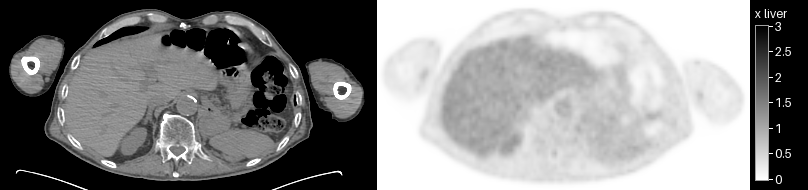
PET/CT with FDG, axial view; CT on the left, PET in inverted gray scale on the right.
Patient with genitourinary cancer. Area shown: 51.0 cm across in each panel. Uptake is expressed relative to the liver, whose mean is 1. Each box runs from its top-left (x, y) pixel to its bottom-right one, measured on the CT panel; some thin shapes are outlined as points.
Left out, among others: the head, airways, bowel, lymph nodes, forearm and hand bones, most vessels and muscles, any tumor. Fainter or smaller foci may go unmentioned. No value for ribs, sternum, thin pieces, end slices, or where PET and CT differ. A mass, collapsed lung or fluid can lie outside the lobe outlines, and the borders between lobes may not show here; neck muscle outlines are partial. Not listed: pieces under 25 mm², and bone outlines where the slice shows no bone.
Level of the lung bases and upper abdomen.
Outlined structures:
- Right adrenal: (143, 108) to (152, 124)
- Right kidney: (121, 129) to (146, 154); about 1.1 x liver
- Liver: (65, 36) to (219, 156); here 1.0 times the whole liver's mean
- Middle lobe of the right lung: outline (124, 28) (147, 29) (123, 35) (94, 46) (99, 41)
- Spleen: (208, 129) to (273, 157); about 0.7 x liver
- Stomach with its contents: (219, 63) to (251, 111) and (199, 96) to (231, 136); about 0.7 x liver
- Aorta: (176, 96) to (196, 115); about 0.8 x liver
- IVC: (147, 95) to (168, 107); about 0.8 x liver
- Left paraspinal muscles: (181, 159) to (220, 175); about 0.3 x liver
- Right paraspinal muscles: (134, 157) to (172, 174); about 0.4 x liver
- Left humerus: (333, 82) to (351, 99); about 0.2 x liver
- Right humerus: (21, 56) to (39, 74); about 0.2 x liver
- Vertebra: (159, 116) to (196, 163) and (173, 173) to (177, 176); about 0.5 x liver
- Right ribs: (100, 29) to (108, 37) and (72, 56) to (79, 68) and (62, 85) to (67, 98) and (58, 108) to (63, 124) and (68, 135) to (81, 149) and (102, 160) to (116, 167)
- Left ribs: (264, 37) to (271, 45) and (290, 65) to (297, 77) and (296, 92) to (300, 104) and (295, 113) to (300, 127) and (277, 137) to (287, 150) and (198, 149) to (207, 157) and (246, 159) to (260, 165)